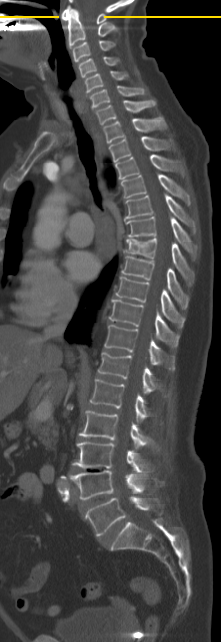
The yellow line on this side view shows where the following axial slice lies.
The slice is at C1, the atlas.
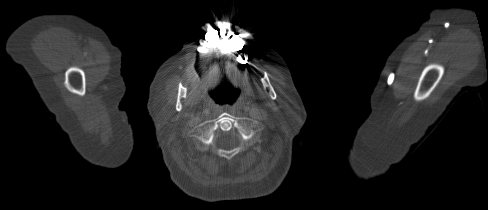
Transverse CT slice, bone window.
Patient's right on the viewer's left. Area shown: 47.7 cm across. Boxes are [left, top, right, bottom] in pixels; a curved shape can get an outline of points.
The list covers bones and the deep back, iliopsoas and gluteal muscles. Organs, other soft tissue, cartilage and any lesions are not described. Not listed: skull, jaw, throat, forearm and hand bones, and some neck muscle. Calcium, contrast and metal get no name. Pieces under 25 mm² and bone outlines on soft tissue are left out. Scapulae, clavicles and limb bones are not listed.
The C1 vertebra is at [190, 113, 263, 145] and [217, 147, 241, 158]. The part of C2 is at [220, 119, 232, 131].